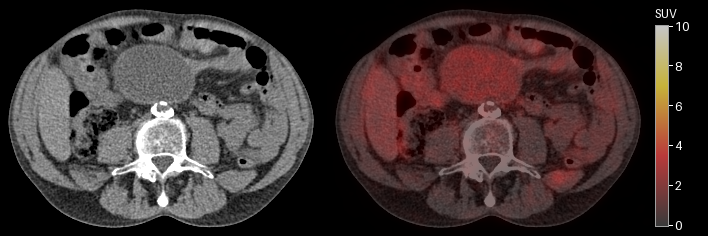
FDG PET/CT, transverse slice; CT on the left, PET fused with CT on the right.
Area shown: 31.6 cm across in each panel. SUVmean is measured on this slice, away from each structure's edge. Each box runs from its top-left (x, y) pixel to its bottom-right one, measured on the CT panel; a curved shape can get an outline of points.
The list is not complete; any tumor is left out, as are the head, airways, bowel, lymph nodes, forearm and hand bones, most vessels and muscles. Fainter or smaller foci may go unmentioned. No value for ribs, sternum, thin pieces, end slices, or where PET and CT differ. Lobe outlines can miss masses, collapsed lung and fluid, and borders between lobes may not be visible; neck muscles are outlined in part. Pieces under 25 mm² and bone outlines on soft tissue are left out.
Abdominal level.
Structures:
- Liver: (38, 67) to (69, 160); SUVmean about 1.7
- Left common iliac artery: (163, 109) to (173, 117)
- Right common iliac artery: (152, 106) to (160, 114)
- Left deep back muscles: (170, 176) to (222, 215); SUVmean about 0.6
- Right deep back muscles: (101, 180) to (156, 217); SUVmean about 0.4
- Left psoas: (189, 118) to (219, 163); SUVmean about 0.7
- Right psoas: (98, 126) to (131, 162); SUVmean about 0.8
- Vertebrae (parts of two levels): (112, 118) to (211, 177) and (143, 170) to (154, 180) and (158, 192) to (166, 205); SUVmean about 0.8